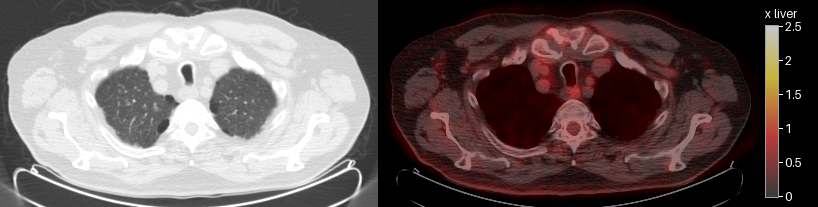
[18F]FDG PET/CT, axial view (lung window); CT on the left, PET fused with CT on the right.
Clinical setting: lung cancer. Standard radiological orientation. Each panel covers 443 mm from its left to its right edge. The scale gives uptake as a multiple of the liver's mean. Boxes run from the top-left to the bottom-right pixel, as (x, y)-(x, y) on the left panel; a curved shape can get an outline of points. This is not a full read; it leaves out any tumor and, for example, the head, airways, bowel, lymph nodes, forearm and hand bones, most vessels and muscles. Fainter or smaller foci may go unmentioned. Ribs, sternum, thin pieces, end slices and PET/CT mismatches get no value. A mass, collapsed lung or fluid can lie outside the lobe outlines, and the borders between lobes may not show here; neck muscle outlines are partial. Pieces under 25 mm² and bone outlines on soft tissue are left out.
Chest.
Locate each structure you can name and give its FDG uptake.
| Structure | Location | Uptake |
|---|---|---|
| left upper lobe | (209, 66)-(277, 139) | mean uptake 0.2 times the liver's |
| right upper lobe | (95, 66)-(178, 147) | mean uptake 0.2 times the liver's |
| left deep back muscles | (196, 141)-(223, 165) | mean uptake 0.2 times the liver's |
| right deep back muscles | (162, 141)-(187, 165) | mean uptake 0.3 times the liver's |
| left clavicle | (201, 34)-(229, 54) | mean uptake 0.4 times the liver's |
| right clavicle | (146, 38)-(177, 58) | mean uptake 0.4 times the liver's |
| left scapula | outline (320, 112) (326, 113) (329, 118) (314, 127) (300, 154) (303, 164) (301, 168) (289, 169) (289, 158) (283, 154) (265, 158) (250, 156) (244, 160) (251, 152) (267, 155) (297, 143) (305, 134) (310, 116) | mean uptake 0.2 times the liver's |
| right scapula | outline (51, 112) (63, 112) (66, 115) (68, 131) (82, 148) (95, 149) (111, 157) (120, 155) (126, 164) (120, 160) (95, 155) (88, 159) (86, 168) (73, 165) (78, 151) (66, 137) (62, 122) (49, 116) | - |
| sternum | (166, 28)-(203, 46) | - |
| vertebrae (parts of two levels) | (175, 100)-(205, 117) and (169, 118)-(215, 149) | - |
| right ribs | (121, 51)-(143, 65) and (91, 70)-(106, 80) and (87, 93)-(95, 107) and (168, 118)-(176, 132) and outline (102, 128) (123, 145) (134, 149) (154, 148) (160, 151) (140, 157) (126, 154) (108, 141) | - |
| left ribs | outline (236, 53) (246, 60) (258, 63) (263, 73) (261, 74) (255, 70) (241, 66) (235, 59) and (273, 82)-(285, 98) and (272, 112)-(284, 128) and (207, 116)-(217, 128) | - |